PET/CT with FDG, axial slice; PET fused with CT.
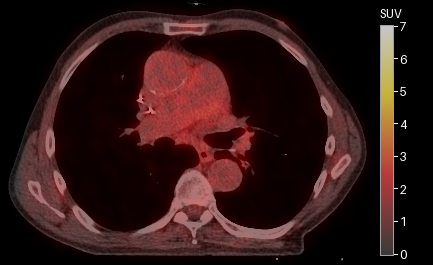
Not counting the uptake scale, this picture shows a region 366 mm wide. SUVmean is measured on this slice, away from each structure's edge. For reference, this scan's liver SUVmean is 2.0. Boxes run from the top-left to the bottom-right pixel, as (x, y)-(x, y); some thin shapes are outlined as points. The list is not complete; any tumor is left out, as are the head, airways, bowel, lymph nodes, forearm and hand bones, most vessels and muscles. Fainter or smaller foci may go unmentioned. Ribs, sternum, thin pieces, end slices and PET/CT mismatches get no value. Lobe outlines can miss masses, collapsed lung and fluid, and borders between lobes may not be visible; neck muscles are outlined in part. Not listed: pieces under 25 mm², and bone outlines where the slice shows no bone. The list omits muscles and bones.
Thoracic level.
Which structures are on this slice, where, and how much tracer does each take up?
Structures:
- Left lower lobe: (216, 145)-(321, 228) and (216, 151)-(229, 158); SUVmean 0.3, well below the liver
- Right lower lobe: (76, 145)-(198, 230); SUVmean 0.4, well below the liver
- Left upper lobe: (182, 31)-(326, 159); SUVmean 0.3, well below the liver
- Right upper lobe: (54, 32)-(167, 199); SUVmean 0.3, well below the liver
- Aorta: (143, 51)-(187, 93) and (208, 159)-(241, 192); SUVmean 1.7, similar to the liver
- Pulmonary artery: (140, 62)-(226, 138) and (240, 136)-(252, 151); SUVmean 1.9, similar to the liver